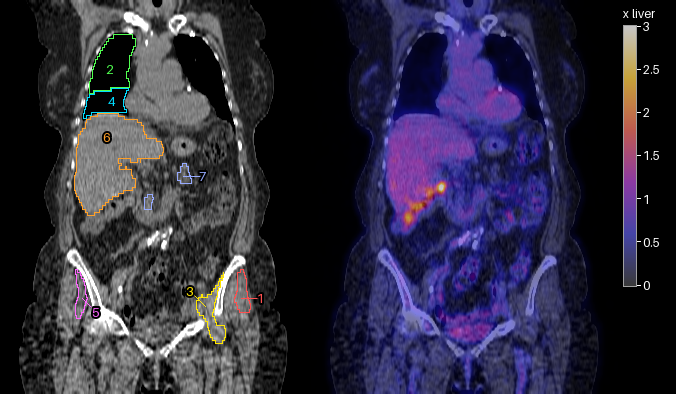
FDG PET/CT, coronal view; CT on the left, PET fused with CT on the right.
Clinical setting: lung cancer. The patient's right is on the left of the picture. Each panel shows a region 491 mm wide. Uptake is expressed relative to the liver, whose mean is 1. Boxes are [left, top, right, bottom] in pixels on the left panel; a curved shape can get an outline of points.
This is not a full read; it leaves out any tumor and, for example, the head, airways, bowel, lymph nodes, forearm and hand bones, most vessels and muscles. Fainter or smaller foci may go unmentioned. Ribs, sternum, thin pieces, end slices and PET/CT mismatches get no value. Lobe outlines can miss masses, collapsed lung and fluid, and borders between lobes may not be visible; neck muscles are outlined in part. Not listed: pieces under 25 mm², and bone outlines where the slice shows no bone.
The plane lies in the middle of the trunk.
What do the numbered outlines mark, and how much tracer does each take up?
1: left gluteus medius, about 0.2 x liver
2: upper lobe of the right lung, about 0.2 x liver
3: left iliopsoas muscle, about 0.3 x liver
4: middle lobe of the right lung, about 0.3 x liver
5: right gluteus minimus, about 0.4 x liver
6: liver, mean uptake on this slice 1.0 times the whole liver's mean outside the foci
7: pancreas, about 0.4 x liver
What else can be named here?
Bladder: [136, 322, 181, 343]; up to 1.3 x liver
Upper lobe of the left lung: [175, 34, 233, 124]; about 0.2 x liver
Stomach with its contents: [171, 138, 195, 155]; about 0.6 x liver
Left lobe of the thyroid: [157, 0, 171, 15]; about 0.5 x liver
Right lobe of the thyroid: [144, 0, 156, 18]
Heart muscle: [165, 91, 210, 127]; about 1.0 x liver
Right atrium: [125, 88, 155, 121]; about 0.8 x liver
Left ventricle: [174, 97, 203, 121] and [167, 100, 171, 105]; about 0.9 x liver
Right ventricle: [155, 106, 170, 124]; about 0.6 x liver
Aorta: [136, 38, 170, 99] and [164, 225, 172, 234]; about 0.8 x liver
Left common iliac artery: [162, 238, 168, 249]
Left external iliac artery: [192, 300, 195, 305]
Right iliac artery: [138, 231, 165, 249] and [123, 269, 130, 277] and [119, 285, 122, 296]
Left external iliac or femoral vein: [190, 306, 196, 318]
Right external iliac or femoral vein: [116, 297, 123, 309]
IVC: [144, 128, 153, 137] and [145, 181, 148, 187]
Portal or splenic vein: [119, 159, 129, 162] and [144, 163, 149, 168]
Pulmonary artery: [162, 59, 181, 90]; about 0.8 x liver
Right gluteus medius: [57, 269, 74, 327]; about 0.3 x liver
Left gluteus minimus: [225, 278, 236, 318]; about 0.3 x liver
Right iliopsoas muscle: outline 89,269 93,272 94,277 98,278 106,288 111,284 116,272 122,272 123,277 121,284 117,288 115,305 111,312 110,309 106,309 95,287 93,278 89,274 and [84, 338, 97, 352]; about 0.3 x liver
Left iliac bone: outline 234,256 243,256 244,262 243,265 237,265 228,275 222,297 222,309 220,315 215,315 215,306 222,281; about 0.6 x liver
Left pubis: outline 199,319 203,322 202,327 195,330 194,334 187,334 186,337 178,340 167,355 161,355 160,350 162,347 170,344 180,334 180,331 184,330 186,325 192,325 193,322 198,322
Right iliac bone, acetabulum and superior pubic ramus: outline 69,250 77,250 81,262 93,281 101,305 109,313 113,313 114,316 118,316 121,319 128,334 111,334 106,322 92,315 92,300 86,287 84,275 81,274 79,268 76,268 67,259; about 0.6 x liver
Right pubis: [136, 341, 151, 355]
Left clavicle: [169, 16, 185, 33]; about 0.4 x liver
Right clavicle: [125, 13, 147, 30]
Right femur: [91, 319, 107, 334]
Right ribs: [125, 28, 131, 33] and [106, 31, 111, 37] and [96, 47, 99, 52] and [89, 66, 91, 71] and [86, 81, 88, 90] and [81, 100, 83, 105] and [75, 119, 78, 124] and [73, 138, 76, 146] and [72, 163, 73, 168]
Left ribs: [187, 31, 193, 37] and [202, 38, 206, 43] and [214, 53, 217, 58] and [222, 72, 224, 77] and [224, 84, 227, 93] and [229, 100, 231, 108] and [234, 119, 236, 127] and [238, 141, 241, 149] and [240, 166, 242, 171]
A focus of increased uptake lies in the liver, at [126, 181, 133, 193]; peak above the display maximum of 3 x liver. There is a focus of increased uptake over the liver (up to 2.1 x liver), at [118, 191, 120, 196].
There is increased uptake at [102, 203, 112, 209] and [95, 213, 99, 221] (highest among them: up to 2.4 x liver).